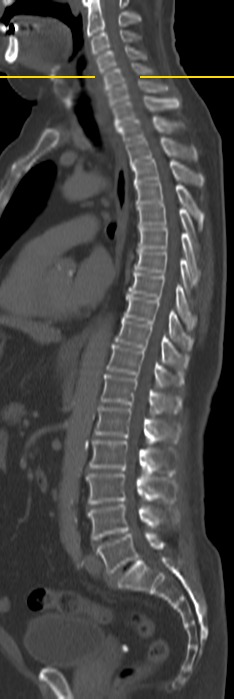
The yellow line on this side view shows where the following axial slice lies.
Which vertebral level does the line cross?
The slice is at C5.
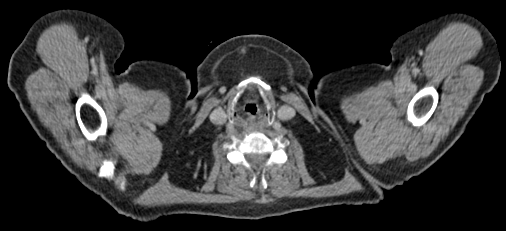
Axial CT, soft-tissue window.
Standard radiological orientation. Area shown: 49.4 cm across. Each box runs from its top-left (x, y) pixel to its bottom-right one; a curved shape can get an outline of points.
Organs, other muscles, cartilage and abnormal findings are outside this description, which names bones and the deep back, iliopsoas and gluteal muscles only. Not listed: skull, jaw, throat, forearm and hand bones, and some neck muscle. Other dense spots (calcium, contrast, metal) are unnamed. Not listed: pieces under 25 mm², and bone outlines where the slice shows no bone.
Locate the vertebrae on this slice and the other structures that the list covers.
| Structure | Location |
|---|---|
| C5 vertebra | (225, 133) to (288, 152) and (228, 152) to (248, 166) and (266, 152) to (285, 165) and (262, 176) to (265, 188) and (251, 176) to (254, 186) |
| part of C6 | (275, 150) to (285, 157) |
| left humerus | (407, 86) to (437, 126) |
| right humerus | (76, 94) to (106, 140) |
| right scapula | (99, 162) to (113, 178) |
| left deep back muscles (part) | (268, 167) to (288, 189) |
| right deep back muscles (part) | (232, 179) to (242, 188) |